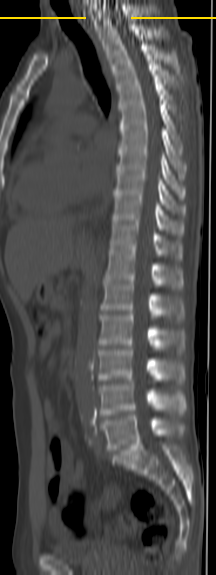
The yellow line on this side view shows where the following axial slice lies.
The slice is at T1.
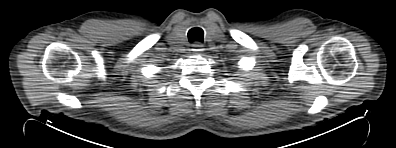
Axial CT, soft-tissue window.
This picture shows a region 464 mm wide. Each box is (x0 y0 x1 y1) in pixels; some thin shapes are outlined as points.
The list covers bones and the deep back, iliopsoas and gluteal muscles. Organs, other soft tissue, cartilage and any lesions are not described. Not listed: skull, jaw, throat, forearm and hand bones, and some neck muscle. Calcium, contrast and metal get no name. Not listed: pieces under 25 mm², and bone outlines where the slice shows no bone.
Anatomy:
- T1 vertebra: (182 56 210 74) and outline 180,82 188,82 193,86 199,86 203,83 213,83 202,91 199,96 199,106 197,106 194,95 188,88 181,85
- Part of T2: (215 82 227 93) and (167 85 178 94) and (204 78 213 82) and (180 79 187 81)
- Left 1st rib: (238 54 256 70)
- Left 2nd rib: (219 78 244 91)
- Right 1st rib: (142 66 159 76)
- Right 2nd rib: (157 83 169 92)
- Left clavicle: (232 30 257 50)
- Right clavicle: outline 151,35 156,36 156,40 134,59 130,60 129,54 134,48
- Left humerus: (317 37 357 83)
- Right humerus: (42 43 80 83)
- Left scapula: (289 46 325 83) and (310 96 327 112)
- Right scapula: outline 94,52 101,60 106,73 106,81 90,79 77,82 75,79 78,74 90,72 98,66 and (58 93 79 107)
- Left deep back muscles: (203 89 226 114)
- Right deep back muscles: (169 90 192 112)